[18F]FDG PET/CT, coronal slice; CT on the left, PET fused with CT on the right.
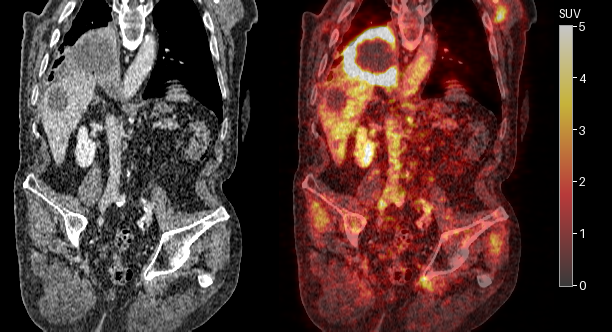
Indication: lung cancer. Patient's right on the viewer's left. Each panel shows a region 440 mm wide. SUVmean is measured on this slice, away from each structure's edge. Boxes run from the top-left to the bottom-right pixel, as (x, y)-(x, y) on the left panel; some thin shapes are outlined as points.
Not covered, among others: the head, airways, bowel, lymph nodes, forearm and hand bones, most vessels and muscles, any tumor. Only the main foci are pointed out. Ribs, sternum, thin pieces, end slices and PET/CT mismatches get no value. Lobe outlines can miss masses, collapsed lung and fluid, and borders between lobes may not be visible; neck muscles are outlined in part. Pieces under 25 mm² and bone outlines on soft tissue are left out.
The plane lies in the middle of the trunk.
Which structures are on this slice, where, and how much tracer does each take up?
Right adrenal: (91, 94)-(101, 104). The right kidney is at (74, 126)-(94, 166), mean SUV 3.9. Liver (40, 75)-(94, 164): mean SUV 2.8. Lower lobe of the left lung, (142, 0)-(221, 119), mean SUV 0.4. Lower lobe of the right lung, outline (85, 0) (102, 0) (110, 8) (110, 20) (104, 23) (93, 23) (84, 29) (83, 27) (80, 33) (74, 37) (70, 33) (69, 37) (71, 38) (60, 46) (64, 42) (65, 34) (71, 31) (72, 21) and (53, 60)-(57, 65), mean SUV 0.6. Pancreas, (160, 118)-(179, 128), mean SUV 1.7. Spleen: (166, 84)-(190, 102). Stomach with its contents, (154, 101)-(171, 112), mean SUV 1.5. The aorta is at (122, 36)-(155, 98) and (126, 169)-(130, 179), mean SUV 2.4. The left iliac or femoral artery is at (140, 199)-(152, 211). The right iliac or femoral artery is at (118, 193)-(125, 203). Left iliac or femoral vein: (144, 216)-(152, 224). Right iliac or femoral vein (97, 191)-(116, 207): mean SUV 3.0. IVC (105, 114)-(121, 190): mean SUV 2.8. Portal or splenic vein: (153, 120)-(162, 127). Left gluteus maximus, (128, 289)-(204, 331), mean SUV 0.7. Right gluteus maximus, (30, 248)-(94, 322), mean SUV 1.0. The left gluteus medius is at (203, 229)-(226, 269), mean SUV 1.9. Right gluteus medius (26, 191)-(55, 247): mean SUV 1.9. Left gluteus minimus outline (214, 223) (220, 225) (220, 232) (207, 240) (206, 245) (199, 251) (196, 265) (191, 265) (189, 263) (189, 249) (193, 242): mean SUV 1.2. The right gluteus minimus is at (50, 208)-(63, 228). Left iliopsoas muscle (152, 188)-(212, 230): mean SUV 1.3. The right iliopsoas muscle is at outline (93, 165) (96, 165) (99, 171) (100, 190) (96, 200) (88, 203) (83, 211) (68, 209) (49, 196) (42, 187) (44, 184) (57, 193) (78, 197) (79, 188), mean SUV 1.2. Left pelvic bone, outline (219, 206) (223, 206) (228, 217) (208, 226) (191, 242) (188, 246) (188, 256) (184, 262) (172, 273) (156, 275) (150, 282) (149, 280) (144, 280) (144, 270) (155, 256) (161, 234) (170, 229) (184, 227) (194, 221) (206, 218), mean SUV 1.3. Right pelvic bone, outline (30, 173) (33, 174) (38, 185) (49, 197) (71, 212) (78, 212) (86, 219) (82, 230) (78, 233) (76, 245) (68, 237) (64, 218) (59, 210) (30, 188) (23, 187) (23, 182) (27, 174), mean SUV 1.8. Left femur at (199, 274)-(213, 286). Left scapula at (213, 0)-(219, 3). The vertebrae (parts of three levels) are at (119, 0)-(144, 25) and (121, 26)-(143, 44) and (123, 41)-(139, 50), mean SUV 1.4. Right ribs: outline (69, 2) (75, 2) (74, 7) (59, 22) (60, 15) (64, 12) (64, 8) (67, 7) (67, 4) and (50, 30)-(58, 46) and (39, 54)-(47, 76) and (32, 86)-(37, 102) and (32, 124)-(37, 134). Left ribs at (203, 11)-(212, 31) and (210, 36)-(218, 59) and (217, 71)-(224, 95) and (222, 118)-(226, 138).
Increased uptake in or close to the right kidney lies at (85, 144)-(91, 162); peak above the display maximum of SUV 5.
Increased uptake in the chest, right of the midline, next to the liver covers (64, 26)-(116, 85) (peak above the display maximum of SUV 5). A focus of increased uptake lies in the chest, left of the midline, at (218, 13)-(222, 18); peak above the display maximum of SUV 5.